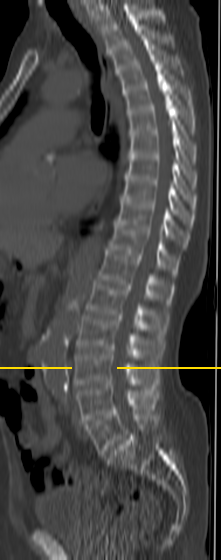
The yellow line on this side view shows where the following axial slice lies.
The line crosses the L3 vertebral body.
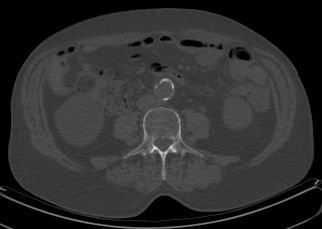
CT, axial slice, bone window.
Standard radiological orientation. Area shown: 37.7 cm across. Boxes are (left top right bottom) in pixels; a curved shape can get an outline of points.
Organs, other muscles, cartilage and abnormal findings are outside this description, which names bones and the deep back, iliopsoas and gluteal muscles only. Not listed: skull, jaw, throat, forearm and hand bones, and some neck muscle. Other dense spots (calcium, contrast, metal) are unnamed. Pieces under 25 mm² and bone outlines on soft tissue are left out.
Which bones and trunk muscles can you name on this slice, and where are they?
Labeled structures:
L3: outline 159,107 177,114 181,139 199,152 197,157 187,151 182,155 169,151 164,158 164,178 162,159 156,150 145,155 135,153 124,157 143,141 145,114
Left paraspinal muscles: (169 157 218 190)
Right paraspinal muscles: (109 160 159 191)
Left psoas muscle: (185 111 207 142)
Right psoas muscle: (115 113 136 143)